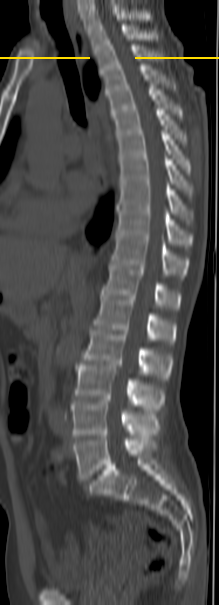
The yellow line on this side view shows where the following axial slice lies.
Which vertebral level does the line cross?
The slice is at T3.
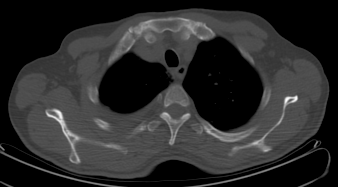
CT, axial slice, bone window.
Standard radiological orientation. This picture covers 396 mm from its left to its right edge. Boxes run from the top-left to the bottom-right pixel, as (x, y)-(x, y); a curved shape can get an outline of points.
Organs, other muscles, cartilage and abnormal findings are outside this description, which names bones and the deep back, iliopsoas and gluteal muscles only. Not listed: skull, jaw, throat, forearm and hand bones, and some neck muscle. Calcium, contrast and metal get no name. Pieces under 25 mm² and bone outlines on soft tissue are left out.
| Structure | Location |
|---|---|
| T3 vertebra | (164, 85)-(188, 106) and outline (162, 113) (166, 113) (175, 120) (189, 115) (177, 129) (172, 144) (169, 143) (171, 131) (167, 122) (160, 116) |
| part of T4 | (147, 121)-(158, 130) and (192, 124)-(202, 133) |
| left 2nd rib | (240, 49)-(253, 64) |
| left 3rd rib | (261, 89)-(269, 108) |
| left 4th rib | outline (198, 117) (223, 133) (241, 133) (253, 129) (244, 137) (233, 141) (223, 141) (204, 130) |
| right 1st rib | (108, 45)-(127, 64) |
| right 2nd rib | (89, 88)-(97, 103) |
| right 3rd rib | (95, 119)-(109, 129) |
| right 4th rib | (131, 122)-(145, 136) |
| sternum | (144, 17)-(189, 33) |
| left clavicle | (179, 28)-(191, 39) |
| right clavicle | (142, 29)-(156, 42) |
| left scapula | outline (295, 95) (297, 99) (285, 107) (281, 121) (265, 138) (271, 149) (264, 151) (252, 145) (229, 152) (233, 146) (246, 144) (267, 132) (278, 121) (284, 98) |
| right scapula | outline (49, 107) (58, 108) (76, 132) (116, 143) (124, 151) (78, 141) (75, 150) (79, 161) (71, 161) (69, 145) (60, 125) (45, 113) |
| left deep back muscles | (178, 125)-(202, 145) |
| right deep back muscles | (142, 124)-(168, 145) |